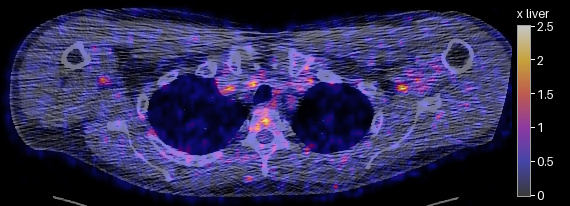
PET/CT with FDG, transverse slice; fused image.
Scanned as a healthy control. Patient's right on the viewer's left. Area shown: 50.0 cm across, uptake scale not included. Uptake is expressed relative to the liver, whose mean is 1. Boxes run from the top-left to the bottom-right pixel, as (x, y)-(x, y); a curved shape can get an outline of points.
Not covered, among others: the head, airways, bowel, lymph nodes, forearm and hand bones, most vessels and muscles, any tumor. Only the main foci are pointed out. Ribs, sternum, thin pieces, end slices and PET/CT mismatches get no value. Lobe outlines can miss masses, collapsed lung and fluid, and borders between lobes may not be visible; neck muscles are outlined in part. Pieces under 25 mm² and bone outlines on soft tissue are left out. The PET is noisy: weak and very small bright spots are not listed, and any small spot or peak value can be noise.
The slice passes through the chest.
[{"structure": "left upper lobe", "location": "(293, 85)-(370, 152)", "uptake": "mean uptake 0.2 times the liver's"}, {"structure": "right upper lobe", "location": "(150, 79)-(244, 153)", "uptake": "mean uptake 0.3 times the liver's"}, {"structure": "left deep back muscles", "location": "(271, 151)-(303, 175)", "uptake": "mean uptake 0.3 times the liver's"}, {"structure": "right deep back muscles", "location": "(228, 150)-(259, 176)", "uptake": "mean uptake 0.5 times the liver's"}, {"structure": "left clavicle", "location": "(285, 49)-(316, 76)", "uptake": "mean uptake 0.6 times the liver's"}, {"structure": "right clavicle", "location": "(224, 47)-(245, 74)", "uptake": "mean uptake 0.4 times the liver's"}, {"structure": "left humerus", "location": "(441, 38)-(473, 74)", "uptake": "mean uptake 0.1 times the liver's"}, {"structure": "right humerus", "location": "(61, 42)-(90, 69)", "uptake": "mean uptake 0.2 times the liver's"}, {"structure": "left scapula", "location": "outline (434, 94) (439, 94) (439, 107) (434, 111) (422, 112) (408, 135) (393, 148) (378, 153) (368, 168) (366, 165) (373, 155) (398, 141) (409, 130) (418, 103) (425, 96)", "uptake": "mean uptake 0.3 times the liver's"}, {"structure": "right scapula", "location": "outline (117, 120) (124, 122) (136, 151) (152, 165) (166, 170) (170, 179) (167, 180) (160, 170) (146, 163) (136, 154) (125, 133) (108, 128) (109, 121)"}, {"structure": "sternum", "location": "(242, 45)-(257, 61)"}, {"structure": "vertebra", "location": "outline (257, 109) (271, 109) (276, 113) (283, 138) (294, 146) (275, 149) (270, 154) (267, 175) (263, 175) (260, 154) (253, 147) (241, 144) (241, 140) (249, 135) (252, 116)", "uptake": "mean uptake 0.9 times the liver's"}, {"structure": "right ribs", "location": "(197, 60)-(216, 76) and (158, 69)-(177, 84) and (137, 94)-(146, 115) and outline (149, 136) (156, 137) (164, 145) (186, 156) (197, 157) (218, 151) (222, 154) (205, 164) (183, 164) (163, 155) (152, 144)"}, {"structure": "left ribs", "location": "(317, 71)-(340, 82) and (358, 82)-(376, 95) and (372, 113)-(384, 132)"}]